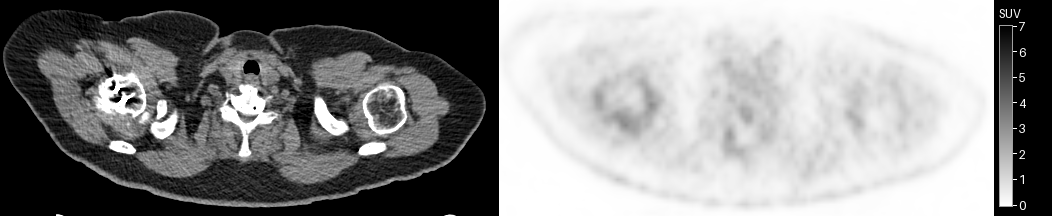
PET/CT with FDG, axial view; CT on the left, PET in inverted gray scale on the right.
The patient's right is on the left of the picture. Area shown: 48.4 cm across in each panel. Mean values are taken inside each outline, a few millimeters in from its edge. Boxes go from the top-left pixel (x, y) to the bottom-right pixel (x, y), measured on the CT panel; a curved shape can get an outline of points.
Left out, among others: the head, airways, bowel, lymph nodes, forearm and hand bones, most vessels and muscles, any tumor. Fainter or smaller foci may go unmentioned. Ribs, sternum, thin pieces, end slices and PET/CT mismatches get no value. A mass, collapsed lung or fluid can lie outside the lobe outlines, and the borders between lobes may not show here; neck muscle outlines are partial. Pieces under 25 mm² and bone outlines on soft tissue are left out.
Level of the lower cervical spine.
[{"structure": "left thyroid lobe", "location": "(260, 62) to (272, 84)"}, {"structure": "right thyroid lobe", "location": "(229, 60) to (243, 78)"}, {"structure": "left deep back muscles (part)", "location": "(252, 126) to (277, 156)", "uptake": "SUVmean about 1.4"}, {"structure": "right deep back muscles (part)", "location": "(208, 121) to (236, 151)", "uptake": "SUVmean about 1.5"}, {"structure": "left clavicle", "location": "(315, 98) to (349, 134)", "uptake": "SUVmean about 0.9"}, {"structure": "right clavicle", "location": "(149, 114) to (176, 137)", "uptake": "SUVmean about 1.1"}, {"structure": "left humerus", "location": "(363, 83) to (406, 133)", "uptake": "SUVmean about 0.8"}, {"structure": "right humerus", "location": "(97, 74) to (144, 116)", "uptake": "SUVmean about 1.4"}, {"structure": "left scapula", "location": "(359, 142) to (384, 154)"}, {"structure": "right scapula", "location": "(111, 141) to (134, 153) and (129, 113) to (149, 126) and (154, 103) to (165, 121)", "uptake": "SUVmean about 1.5"}, {"structure": "cervical vertebrae (parts of two levels)", "location": "(223, 89) to (263, 113) and outline (262, 104) (262, 114) (273, 112) (277, 116) (255, 125) (247, 134) (247, 148) (250, 152) (241, 154) (244, 140) (241, 126) (232, 117) (222, 115) (220, 108) (224, 106) (232, 109) (237, 118) (247, 124) (259, 115) (256, 111) and (223, 117) to (236, 123)", "uptake": "SUVmean about 1.5"}]